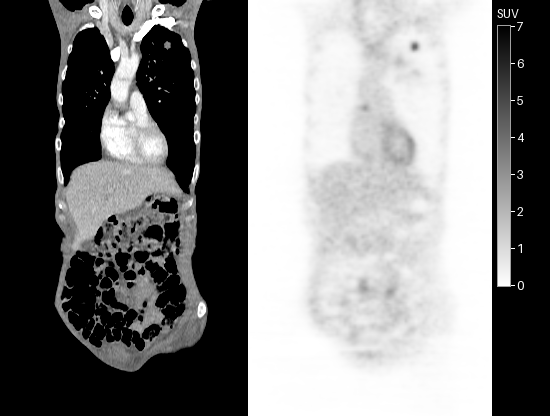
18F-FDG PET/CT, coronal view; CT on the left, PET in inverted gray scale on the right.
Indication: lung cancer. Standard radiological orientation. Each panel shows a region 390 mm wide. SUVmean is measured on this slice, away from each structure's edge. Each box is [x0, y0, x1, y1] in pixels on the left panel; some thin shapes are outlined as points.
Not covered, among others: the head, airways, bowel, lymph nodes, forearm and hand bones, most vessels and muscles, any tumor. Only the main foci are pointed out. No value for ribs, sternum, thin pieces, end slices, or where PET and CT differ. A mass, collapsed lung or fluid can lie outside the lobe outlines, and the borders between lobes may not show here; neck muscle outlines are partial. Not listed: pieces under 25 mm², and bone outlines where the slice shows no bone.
The plane lies in the front part of the trunk.
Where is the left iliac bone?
At [197, 302, 204, 316].
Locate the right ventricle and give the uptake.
At [107, 109, 148, 164]; mean SUV 1.3, similar to the liver.
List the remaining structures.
Heart muscle: [133, 122, 169, 164]; mean SUV 2.0, above the liver
Right lobe of the thyroid: [109, 0, 126, 33]; mean SUV 1.1, below the liver
Lower lobe of the left lung: [169, 146, 194, 188]; mean SUV 0.3, well below the liver
Left clavicle: [152, 4, 163, 16]; mean SUV 0.8
Upper lobe of the left lung: [142, 26, 194, 166] and [137, 69, 148, 78]; mean SUV 0.2, well below the liver
Upper lobe of the right lung: [62, 28, 113, 108]; mean SUV 0.2, well below the liver
Middle lobe of the right lung: [61, 107, 103, 170]; mean SUV 0.2, well below the liver
Stomach with its contents: [156, 193, 173, 203]; mean SUV 1.0, below the liver
Pulmonary artery: [129, 90, 146, 113]; mean SUV 1.0, below the liver
Left lobe of the thyroid: outline 139,0 143,0 143,16 134,29 131,29 127,33 127,26 132,23 136,16; mean SUV 1.0, below the liver
Portal or splenic vein: [108, 187, 112, 192]
Liver: [65, 161, 176, 248]; mean SUV 1.4
Gallbladder: [80, 238, 91, 250]
Right ribs: [80, 24, 93, 29] and [67, 45, 71, 53] and [62, 66, 66, 80] and [59, 94, 61, 104] and [60, 118, 63, 126] and [56, 139, 61, 149] and [57, 169, 63, 183]
Right clavicle: [89, 6, 100, 18]; mean SUV 0.5
Right atrium: [99, 105, 119, 147]; mean SUV 1.1, below the liver
Aorta: [111, 54, 138, 102]; mean SUV 1.1, below the liver
Left ventricle: [142, 133, 163, 160]; mean SUV 1.8, above the liver
Left ribs: [156, 19, 171, 29] and [182, 39, 186, 46] and [191, 60, 194, 68] and [193, 79, 198, 89] and [195, 94, 198, 104] and [193, 131, 199, 143] and [191, 165, 197, 181]
Focal uptake in the left lung field, in or next to the upper lobe of the left lung, at [163, 43, 168, 50]: SUV up to 4.1 here.